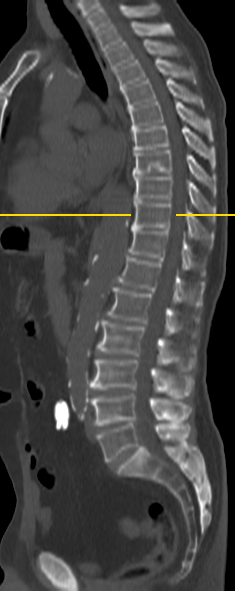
Sagittal CT along the spine; the yellow line, broken over the vertebra, marks the level of the next picture.
The line runs through the body of T10.
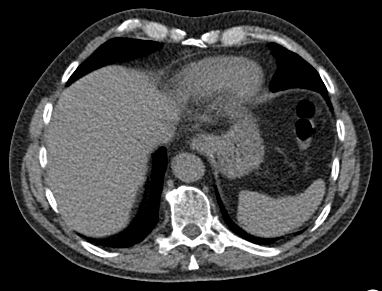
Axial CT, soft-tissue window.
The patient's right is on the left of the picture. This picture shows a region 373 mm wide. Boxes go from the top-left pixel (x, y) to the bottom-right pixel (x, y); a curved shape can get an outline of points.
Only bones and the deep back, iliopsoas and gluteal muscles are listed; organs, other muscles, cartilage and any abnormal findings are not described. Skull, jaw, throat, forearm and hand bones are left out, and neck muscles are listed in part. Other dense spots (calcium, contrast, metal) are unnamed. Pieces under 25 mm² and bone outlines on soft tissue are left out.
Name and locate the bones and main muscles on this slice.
Part of T9: (188, 256) to (197, 269). T10 vertebra: (159, 187) to (224, 253). Left 6th rib: (319, 70) to (334, 93). Left 7th rib at (336, 120) to (343, 139). The left 8th rib is at (332, 159) to (337, 179). Left 9th rib at (312, 205) to (329, 230). Left 10th rib at outline (214, 219) (239, 239) (278, 252) (261, 255) (228, 245) (213, 227). The right 6th rib is at (62, 62) to (77, 83). The right 7th rib is at (44, 105) to (50, 123). The right 8th rib is at (41, 148) to (46, 167). Right 9th rib: (47, 190) to (57, 212). Right 10th rib: (82, 242) to (118, 256). The sternum is at (193, 39) to (202, 46). The left deep back muscles are at (198, 248) to (251, 267). Right deep back muscles at (130, 248) to (187, 269).